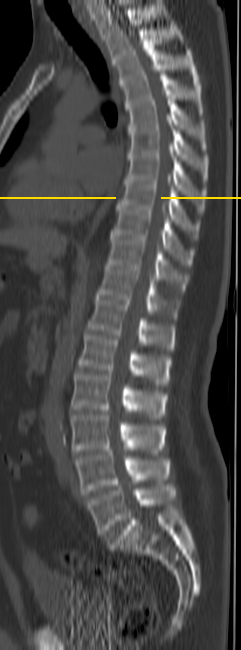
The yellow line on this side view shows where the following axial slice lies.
The line runs through the body of T8.
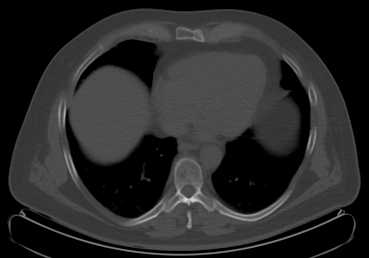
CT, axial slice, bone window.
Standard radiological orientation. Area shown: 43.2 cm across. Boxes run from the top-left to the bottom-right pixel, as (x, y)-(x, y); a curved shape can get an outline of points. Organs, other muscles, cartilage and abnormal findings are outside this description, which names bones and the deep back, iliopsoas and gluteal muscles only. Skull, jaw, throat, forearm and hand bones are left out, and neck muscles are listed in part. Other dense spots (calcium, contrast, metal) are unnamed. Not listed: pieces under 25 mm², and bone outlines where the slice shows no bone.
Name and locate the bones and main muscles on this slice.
The part of T7 is at (187, 212)-(191, 227). T8 vertebra at (164, 158)-(213, 212). Left 5th rib: (284, 55)-(301, 76). The left 6th rib is at (308, 86)-(316, 106). The left 7th rib is at (306, 129)-(316, 155). The left 8th rib is at outline (290, 190) (288, 197) (278, 207) (256, 220) (242, 220) (225, 215) (216, 208) (212, 200) (233, 212) (252, 215) (270, 207). The right 5th rib is at outline (99, 47) (101, 47) (102, 51) (88, 64) (78, 78) (75, 81) (73, 80) (79, 67). The right 6th rib is at (58, 100)-(65, 130). The right 7th rib is at (64, 150)-(78, 187). Right 8th rib at outline (171, 186) (173, 186) (173, 191) (155, 216) (137, 224) (127, 224) (128, 221) (142, 216) (155, 207). Sternum: (176, 27)-(204, 41). The left deep back muscles are at (193, 206)-(225, 228). Right deep back muscles at (154, 206)-(184, 229).